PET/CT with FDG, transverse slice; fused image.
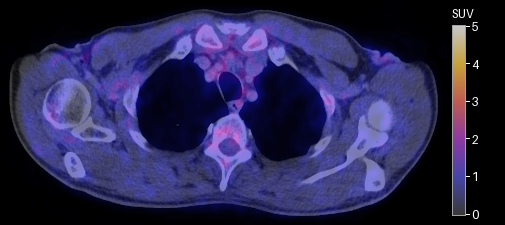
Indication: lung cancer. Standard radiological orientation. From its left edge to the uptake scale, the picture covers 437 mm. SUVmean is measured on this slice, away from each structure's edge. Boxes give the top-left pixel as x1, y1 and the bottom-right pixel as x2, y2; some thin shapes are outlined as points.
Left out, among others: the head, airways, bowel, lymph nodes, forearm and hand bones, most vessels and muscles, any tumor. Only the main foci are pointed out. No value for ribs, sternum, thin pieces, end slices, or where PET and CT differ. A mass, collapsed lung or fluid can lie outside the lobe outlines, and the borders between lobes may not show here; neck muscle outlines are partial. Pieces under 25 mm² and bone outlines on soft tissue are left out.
Chest.
| Structure | Location | Uptake |
|---|---|---|
| upper lobe of the left lung | x1=240 y1=64 x2=324 y2=159 | mean SUV 0.3 |
| upper lobe of the right lung | x1=137 y1=55 x2=227 y2=150 | mean SUV 0.3 |
| left paraspinal muscles | x1=233 y1=164 x2=264 y2=190 | mean SUV 0.6 |
| right paraspinal muscles | x1=186 y1=158 x2=219 y2=185 | mean SUV 0.6 |
| left clavicle | x1=243 y1=29 x2=266 y2=50 | mean SUV 1.6 |
| right clavicle | x1=195 y1=25 x2=221 y2=47 | mean SUV 1.4 |
| left humerus | x1=367 y1=101 x2=391 y2=130 | mean SUV 0.8 |
| right humerus | x1=43 y1=79 x2=90 y2=129 | mean SUV 0.7 |
| left scapula | outline 363,115 387,133 386,140 367,153 383,172 382,187 378,190 364,188 365,166 360,160 310,183 305,182 346,161 347,152 358,136 | mean SUV 0.8 |
| right scapula | x1=68 y1=115 x2=114 y2=142 and x1=65 y1=152 x2=85 y2=177 | mean SUV 0.7 |
| sternum | x1=214 y1=22 x2=250 y2=35 | - |
| vertebra | x1=205 y1=115 x2=250 y2=190 | mean SUV 1.6 |
| right ribs | x1=161 y1=37 x2=190 y2=63 and x1=123 y1=86 x2=138 y2=116 and x1=131 y1=130 x2=148 y2=150 | - |
| left ribs | x1=269 y1=49 x2=296 y2=70 and x1=320 y1=90 x2=333 y2=117 and x1=311 y1=137 x2=330 y2=156 | - |